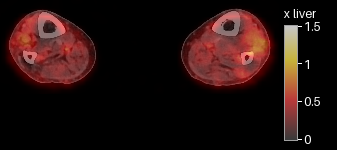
18F-FDG PET/CT, axial view; fused image.
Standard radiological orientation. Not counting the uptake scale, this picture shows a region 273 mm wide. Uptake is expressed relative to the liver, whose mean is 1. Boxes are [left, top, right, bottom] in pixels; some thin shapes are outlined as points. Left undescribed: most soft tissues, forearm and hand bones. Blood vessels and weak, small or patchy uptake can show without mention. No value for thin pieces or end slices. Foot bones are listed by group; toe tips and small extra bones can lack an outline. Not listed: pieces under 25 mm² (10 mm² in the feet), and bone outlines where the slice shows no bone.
The slice passes through the lower legs.
| Structure | Location | Uptake |
|---|---|---|
| left fibula | [241, 51, 253, 63] | - |
| right fibula | [24, 51, 37, 63] | - |
| left tibia | [213, 11, 241, 36] | mean uptake 0.2 times the liver's |
| right tibia | [36, 11, 64, 37] | mean uptake 0.2 times the liver's |